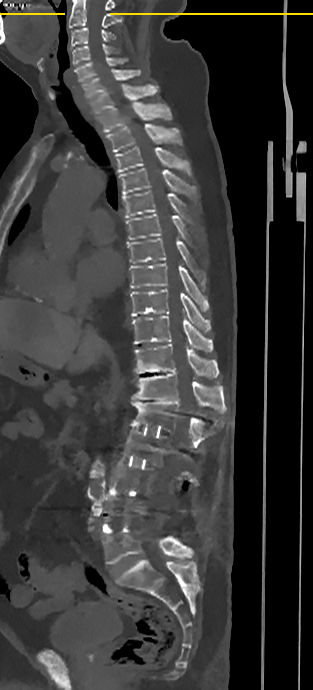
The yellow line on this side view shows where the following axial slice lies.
Level: C2.
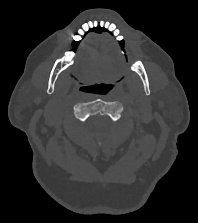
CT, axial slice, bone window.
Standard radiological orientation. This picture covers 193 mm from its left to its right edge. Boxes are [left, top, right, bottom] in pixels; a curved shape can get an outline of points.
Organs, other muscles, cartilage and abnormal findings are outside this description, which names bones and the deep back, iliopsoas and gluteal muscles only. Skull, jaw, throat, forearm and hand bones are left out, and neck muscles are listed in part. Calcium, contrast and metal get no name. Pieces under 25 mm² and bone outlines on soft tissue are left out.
[{"structure": "C2", "location": "[73, 99, 124, 129]"}]